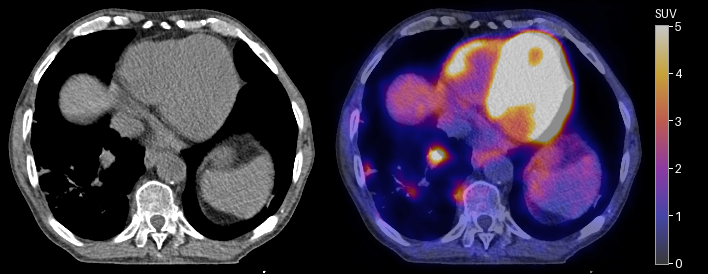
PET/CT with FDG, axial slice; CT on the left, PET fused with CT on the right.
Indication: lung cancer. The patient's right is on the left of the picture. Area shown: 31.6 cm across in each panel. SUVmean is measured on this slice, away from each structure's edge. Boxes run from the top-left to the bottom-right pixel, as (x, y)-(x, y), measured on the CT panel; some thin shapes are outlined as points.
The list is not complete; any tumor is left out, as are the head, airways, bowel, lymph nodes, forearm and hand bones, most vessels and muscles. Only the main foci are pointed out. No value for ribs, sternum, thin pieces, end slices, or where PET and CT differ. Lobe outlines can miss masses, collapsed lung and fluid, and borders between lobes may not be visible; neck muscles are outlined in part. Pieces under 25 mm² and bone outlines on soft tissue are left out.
Lower chest and upper abdomen.
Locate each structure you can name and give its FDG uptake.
| Structure | Location | Uptake |
|---|---|---|
| liver | (58, 73)-(114, 118) | mean SUV 2.4 |
| lower lobe of the left lung | outline (254, 81) (279, 81) (290, 101) (297, 125) (290, 184) (276, 211) (253, 228) (234, 237) (209, 237) (198, 231) (184, 212) (187, 162) (181, 152) (213, 138) (226, 123) (240, 90) (247, 82) | mean SUV 0.4 |
| lower lobe of the right lung | (30, 76)-(145, 238) | mean SUV 0.5 away from the focus |
| middle lobe of the right lung | (40, 30)-(133, 86) | mean SUV 0.2 |
| upper lobe of the left lung | (234, 42)-(277, 81) | mean SUV 0.7 |
| spleen | (201, 155)-(273, 215) | mean SUV 1.6 |
| stomach with its contents | (212, 144)-(233, 166) | - |
| heart muscle | (163, 36)-(237, 138) | above the display maximum of SUV 5 |
| left ventricle | (187, 44)-(223, 121) | - |
| right ventricle | (123, 38)-(196, 101) | mean SUV 3.9 |
| aorta | (157, 153)-(185, 181) | mean SUV 1.0 |
| IVC | (112, 113)-(142, 135) | - |
| left paraspinal muscles | (164, 239)-(223, 257) | mean SUV 0.7 |
| right paraspinal muscles | (110, 241)-(154, 255) | mean SUV 0.8 |
| vertebrae (parts of two levels) | (135, 181)-(183, 246) and (152, 233)-(165, 248) | mean SUV 1.2 |
| right ribs | (35, 52)-(57, 81) and (23, 109)-(31, 137) and (27, 155)-(36, 184) and (114, 215)-(138, 241) and (49, 218)-(82, 245) | - |
| left ribs | (254, 47)-(276, 72) and (292, 101)-(302, 128) and (294, 152)-(302, 180) and (176, 212)-(203, 238) and (252, 216)-(277, 238) | - |
A focus of increased uptake lies at the edge of the lower lobe of the right lung, at (100, 145)-(121, 162); peak above the display maximum of SUV 5. Focal uptake in the chest, right of the midline, next to the lower lobe of the right lung and the spine, at (127, 186)-(136, 201): SUV up to 3.7 here.